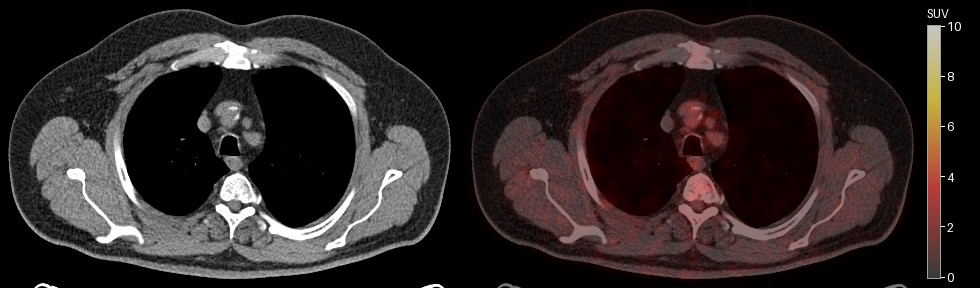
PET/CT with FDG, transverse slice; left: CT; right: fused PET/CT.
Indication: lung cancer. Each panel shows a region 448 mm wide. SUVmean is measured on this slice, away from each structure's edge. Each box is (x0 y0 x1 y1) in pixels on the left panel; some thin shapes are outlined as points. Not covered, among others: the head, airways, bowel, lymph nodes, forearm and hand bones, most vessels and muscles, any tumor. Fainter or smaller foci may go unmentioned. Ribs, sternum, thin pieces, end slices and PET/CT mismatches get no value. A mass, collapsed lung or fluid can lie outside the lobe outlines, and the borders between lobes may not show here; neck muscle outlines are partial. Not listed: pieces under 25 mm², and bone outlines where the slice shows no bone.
Chest.
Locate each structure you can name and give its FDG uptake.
Left lower lobe at (271 209 322 225). The left upper lobe is at (249 69 353 212), SUVmean about 0.5. Right upper lobe (125 69 228 214): SUVmean about 0.5. Left deep back muscles, (237 219 270 246), SUVmean about 0.7. The right deep back muscles are at (193 216 227 242), SUVmean about 0.7. Left scapula: outline 389,170 397,170 401,174 383,187 378,206 365,219 348,230 342,245 326,248 328,243 341,237 351,224 363,218 376,205 381,184. The right scapula is at outline 75,168 84,173 85,192 89,199 114,224 136,228 141,241 133,234 121,234 106,242 98,240 109,233 110,226 84,196 82,183 68,176 68,170. Sternum at (220 42 253 69). Vertebra, (220 173 253 202) and outline 217,206 224,206 231,213 241,213 242,210 253,209 253,212 236,224 231,235 229,223 225,216 217,211, SUVmean about 2.0. Right ribs: (171 61 178 69) and outline 116,150 119,150 133,195 138,203 129,197 123,186 117,168. The left ribs are at (326 78 355 114) and outline 351,193 349,203 332,225 304,239 272,232 262,215 286,229 312,229 327,221.